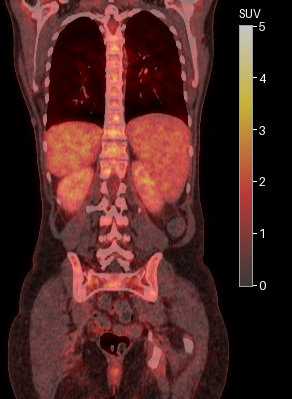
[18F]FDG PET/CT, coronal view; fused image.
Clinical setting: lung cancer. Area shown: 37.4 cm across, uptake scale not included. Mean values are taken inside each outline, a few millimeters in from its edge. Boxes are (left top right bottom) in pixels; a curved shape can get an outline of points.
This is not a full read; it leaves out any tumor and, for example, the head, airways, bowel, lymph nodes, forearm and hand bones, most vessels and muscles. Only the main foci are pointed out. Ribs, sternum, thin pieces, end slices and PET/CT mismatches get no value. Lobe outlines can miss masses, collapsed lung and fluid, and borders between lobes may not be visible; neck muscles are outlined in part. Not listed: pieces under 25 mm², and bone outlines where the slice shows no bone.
The plane lies in the back part of the trunk.
| Structure | Location | Uptake |
|---|---|---|
| left kidney | (132 161 164 213) | SUVmean 2.1 |
| right kidney | (57 167 93 213) | SUVmean 2.2 |
| liver | (46 122 100 177) | SUVmean 2.1 |
| left lower lobe | (125 32 187 123) | SUVmean 0.6 |
| right lower lobe | (46 47 104 128) | SUVmean 0.6 |
| left upper lobe | (125 11 178 55) | SUVmean 0.5 |
| right upper lobe | (52 17 103 59) | SUVmean 0.4 |
| spleen | (128 114 188 201) | SUVmean 1.9 |
| aorta | (126 58 129 66) | - |
| left deep back muscles | (123 214 150 254) and (116 0 126 6) | SUVmean 0.6 |
| right deep back muscles | (79 225 104 256) and (92 0 106 10) | SUVmean 0.6 |
| left gluteus maximus | (175 279 206 346) and (173 356 202 398) | SUVmean 0.6 |
| right gluteus maximus | (29 277 68 396) | SUVmean 0.6 |
| left gluteus medius | (158 259 174 295) | SUVmean 0.6 |
| right gluteus medius | (60 259 72 291) | SUVmean 0.6 |
| left psoas | (129 172 131 183) | - |
| right psoas | (90 170 98 199) | - |
| left ilium | (146 253 162 301) | SUVmean 1.9 |
| left ischium | (147 345 160 368) | SUVmean 1.1 |
| left hip bone | (148 332 152 342) | - |
| right ilium | (67 251 82 301) | SUVmean 1.6 |
| sacrum | (82 270 147 299) and (118 259 128 269) and (99 259 111 267) | SUVmean 1.7 |
| right clavicle | (58 0 66 3) | - |
| left femur | (184 339 192 353) | - |
| left humerus | (186 0 197 5) | - |
| right humerus | (23 0 41 12) | SUVmean 0.6 |
| left scapula | outline 165,0 185,0 190,6 193,6 189,19 189,29 195,43 196,85 192,83 194,66 185,22 177,10 165,5 | SUVmean 1.0 |
| right scapula | outline 52,0 56,0 57,8 43,22 36,41 33,75 36,89 34,91 32,77 37,22 32,18 32,13 42,4 48,4 | SUVmean 1.1 |
| vertebrae (parts of 17 levels) | (108 0 113 1) and (104 4 117 14) and (114 11 126 20) and (95 15 108 21) and (105 28 122 40) and (105 43 121 55) and (106 56 121 68) and (105 69 121 81) and (105 82 121 95) and (105 96 122 108) and (104 111 123 123) and (102 126 125 138) and (99 142 127 158) and (99 161 126 177) and (101 182 105 192) and (118 182 125 192) and outline 104,197 106,211 111,206 114,206 118,214 121,197 124,200 126,209 121,210 122,220 120,224 116,222 116,217 113,213 110,217 110,222 105,224 106,214 103,209 95,209 88,213 87,206 96,206 and (116 199 118 205) and (137 208 139 211) and (99 215 103 226) and (123 215 127 224) and outline 113,223 118,233 121,236 123,236 124,234 125,239 123,239 122,237 118,239 115,235 113,235 110,239 107,239 106,237 104,239 104,236 106,236 112,228 and (99 236 103 241) and (127 236 129 241) and outline 114,240 121,249 129,251 129,258 125,258 117,250 108,252 104,258 102,258 99,249 107,249 | SUVmean 2.1 |
| right ribs | outline 88,11 92,13 94,18 89,18 88,16 76,16 72,20 61,25 67,17 73,17 74,15 80,15 81,13 87,13 and (99 26 103 31) and (52 34 56 40) and (47 49 51 55) and (45 64 49 70) and (45 79 48 87) and (45 94 48 102) and (43 114 45 125) and (43 142 45 151) and (46 172 49 181) and (57 199 59 203) | - |
| left ribs | (128 9 138 16) and (153 11 164 18) and (121 24 124 31) and (170 26 176 35) and (175 41 180 48) and (179 56 183 63) and (181 71 184 80) and (184 92 186 100) and (188 116 190 126) and (190 148 192 154) and (187 184 189 192) | - |